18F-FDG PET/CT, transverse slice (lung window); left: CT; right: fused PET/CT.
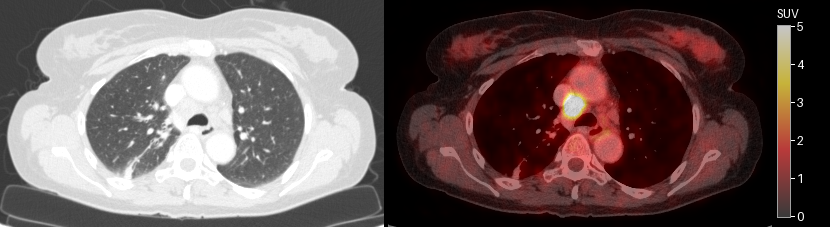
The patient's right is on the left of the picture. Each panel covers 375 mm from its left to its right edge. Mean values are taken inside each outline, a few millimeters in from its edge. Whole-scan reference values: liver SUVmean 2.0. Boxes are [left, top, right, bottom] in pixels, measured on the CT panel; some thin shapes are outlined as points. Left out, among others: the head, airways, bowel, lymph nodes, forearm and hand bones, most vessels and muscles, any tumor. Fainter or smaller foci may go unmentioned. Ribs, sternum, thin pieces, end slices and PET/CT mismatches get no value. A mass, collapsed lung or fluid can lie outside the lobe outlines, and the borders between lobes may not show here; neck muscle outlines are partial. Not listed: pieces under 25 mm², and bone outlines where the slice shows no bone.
Chest.
| Structure | Location | Uptake |
|---|---|---|
| left lower lobe | [217, 165, 253, 187] | - |
| left upper lobe | [214, 53, 304, 185] | SUVmean 0.5, well below the liver |
| right upper lobe | [85, 54, 189, 178] | SUVmean 0.6, well below the liver |
| aorta | [182, 65, 218, 101] and [207, 133, 233, 162] | SUVmean 1.5, below the liver |
| left deep back muscles | [191, 180, 221, 198] | SUVmean 0.8 |
| right deep back muscles | [153, 179, 182, 196] | SUVmean 0.6 |
| left scapula | [280, 150, 331, 194] | - |
| right scapula | [52, 147, 110, 195] | - |
| sternum | [188, 40, 212, 55] | - |
| vertebrae (parts of two levels) | [156, 134, 216, 184] and [183, 186, 189, 198] | - |
| right ribs | [131, 53, 150, 62] and [91, 79, 104, 93] and [79, 113, 84, 133] and [85, 149, 95, 167] and [167, 154, 172, 163] and [108, 179, 132, 189] | - |
| left ribs | [273, 62, 292, 79] and [305, 105, 310, 132] and [203, 156, 223, 180] and [282, 162, 296, 182] and [230, 182, 262, 198] | - |
Focal uptake in the chest, near the midline, next to the aorta, at [175, 92, 198, 119]: peak above SUV 5, the top of the scale.